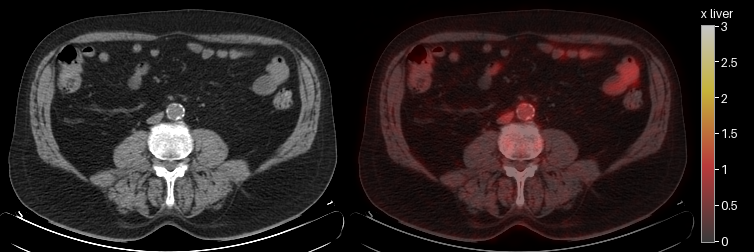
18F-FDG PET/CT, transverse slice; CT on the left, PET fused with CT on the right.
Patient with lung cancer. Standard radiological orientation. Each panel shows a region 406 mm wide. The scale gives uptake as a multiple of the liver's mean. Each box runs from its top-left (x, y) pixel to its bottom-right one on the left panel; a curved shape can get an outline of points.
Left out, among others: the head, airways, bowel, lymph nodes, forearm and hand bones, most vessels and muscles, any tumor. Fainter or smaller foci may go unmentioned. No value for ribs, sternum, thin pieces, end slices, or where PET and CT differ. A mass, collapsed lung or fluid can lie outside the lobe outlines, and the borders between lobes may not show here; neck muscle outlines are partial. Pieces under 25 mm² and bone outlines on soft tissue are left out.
Abdomen.
| Structure | Location | Uptake |
|---|---|---|
| aorta | (166, 103) to (183, 119) | - |
| inferior vena cava | (148, 112) to (161, 123) | - |
| left deep back muscles | (176, 174) to (227, 214) | mean uptake 0.2 times the liver's |
| right deep back muscles | (110, 178) to (165, 215) | mean uptake 0.3 times the liver's |
| left psoas | (194, 130) to (225, 165) | mean uptake 0.2 times the liver's |
| right psoas | (115, 132) to (145, 166) | mean uptake 0.3 times the liver's |
| vertebra | (149, 125) to (191, 160) and outline (157, 168) (163, 168) (168, 172) (177, 168) (183, 171) (183, 174) (178, 175) (173, 181) (173, 201) (170, 205) (166, 202) (168, 196) (167, 180) (164, 176) (157, 174) | mean uptake 0.5 times the liver's |